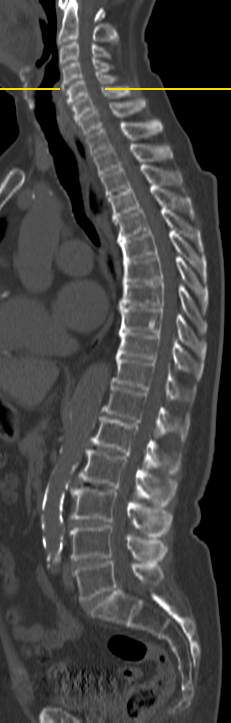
The yellow line on this side view shows where the following axial slice lies.
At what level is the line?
The slice is at C5.
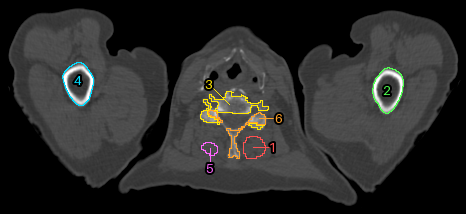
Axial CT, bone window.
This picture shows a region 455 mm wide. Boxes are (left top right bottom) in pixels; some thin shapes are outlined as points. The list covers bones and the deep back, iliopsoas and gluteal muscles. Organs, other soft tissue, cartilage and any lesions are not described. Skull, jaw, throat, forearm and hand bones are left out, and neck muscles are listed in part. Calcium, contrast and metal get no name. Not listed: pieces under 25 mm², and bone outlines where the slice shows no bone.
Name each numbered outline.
1: left deep back muscles (part)
2: left humerus
3: C5 vertebra
4: right humerus
5: right deep back muscles (part)
6: C6 vertebra